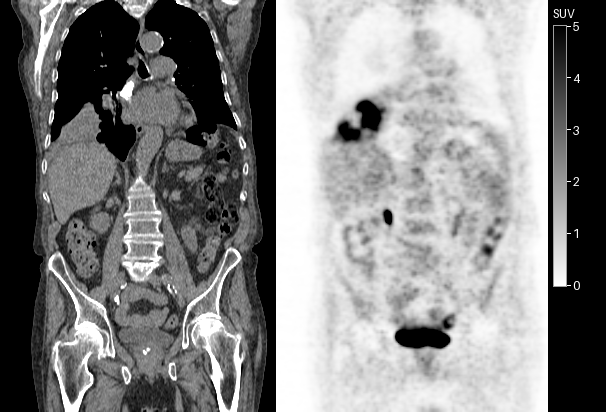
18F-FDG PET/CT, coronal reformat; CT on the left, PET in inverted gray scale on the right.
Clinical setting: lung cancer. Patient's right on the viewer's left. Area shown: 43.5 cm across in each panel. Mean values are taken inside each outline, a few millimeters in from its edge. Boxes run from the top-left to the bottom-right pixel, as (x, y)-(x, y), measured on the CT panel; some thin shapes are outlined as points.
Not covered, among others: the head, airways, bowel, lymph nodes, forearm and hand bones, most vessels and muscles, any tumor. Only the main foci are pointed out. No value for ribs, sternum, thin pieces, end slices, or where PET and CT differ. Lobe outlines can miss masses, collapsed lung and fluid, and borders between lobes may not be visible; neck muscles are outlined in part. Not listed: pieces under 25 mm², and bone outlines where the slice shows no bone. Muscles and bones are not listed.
The plane lies in the middle of the trunk.
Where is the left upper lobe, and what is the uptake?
At (145, 0)-(236, 128); SUVmean 0.3.
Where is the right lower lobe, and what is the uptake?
At (102, 101)-(134, 160) and outline (128, 71) (127, 78) (121, 82) (119, 87) (115, 85) (106, 87) (105, 85) (100, 93) (85, 95) (85, 90) (91, 86) (113, 81) (126, 75); SUVmean 0.5.
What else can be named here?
Left iliac vein: (147, 272)-(160, 284) and (177, 296)-(183, 306)
Left iliac artery: (161, 273)-(180, 295); SUVmean 1.2
Right kidney: (91, 212)-(108, 231); SUVmean 1.9
Pulmonary artery: (153, 58)-(168, 74); SUVmean 1.2
Stomach: (165, 140)-(201, 162); SUVmean 1.8
Left adrenal gland: (161, 163)-(167, 171)
Pancreas: (184, 167)-(202, 181); SUVmean 1.6
Aorta: (135, 127)-(162, 175) and (142, 34)-(162, 50); SUVmean 1.7
Right iliac vein: (110, 272)-(124, 297); SUVmean 1.3
Portal and splenic vein: (177, 170)-(183, 177)
Right upper lobe: (57, 0)-(138, 96); SUVmean 0.3
Left atrium: (128, 90)-(176, 123); SUVmean 1.2
Liver: (48, 142)-(115, 224); SUVmean 1.6
Right adrenal gland: (112, 170)-(120, 184)
Myocardium: (180, 114)-(192, 124)
Right middle lobe: outline (76, 92) (84, 92) (85, 96) (80, 98) (73, 109) (61, 118) (57, 124) (55, 134) (51, 136) (54, 109) (58, 97) (68, 96); SUVmean 0.5
Urinary bladder: (119, 328)-(172, 345); peak above SUV 5, the top of the scale
Right iliac artery: (114, 292)-(118, 304)
On PET there is increased uptake at (108, 210)-(115, 224), in or next to the right kidney (peak above SUV 5, the top of the scale).
An area of increased uptake lies in the right lung field, covering (57, 99)-(109, 141); peak above SUV 5, the top of the scale.
Further areas of uptake in the abdomen or pelvis: (167, 318)-(173, 327) and (208, 247)-(214, 254); highest among them: peak above SUV 5, the top of the scale.